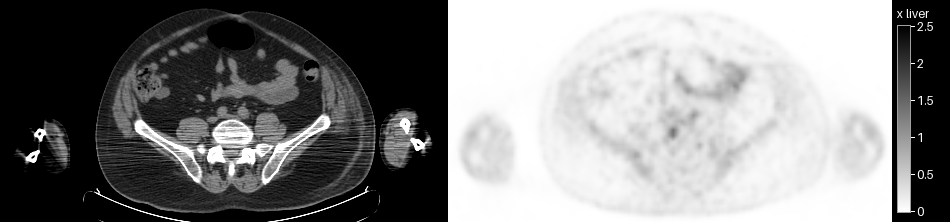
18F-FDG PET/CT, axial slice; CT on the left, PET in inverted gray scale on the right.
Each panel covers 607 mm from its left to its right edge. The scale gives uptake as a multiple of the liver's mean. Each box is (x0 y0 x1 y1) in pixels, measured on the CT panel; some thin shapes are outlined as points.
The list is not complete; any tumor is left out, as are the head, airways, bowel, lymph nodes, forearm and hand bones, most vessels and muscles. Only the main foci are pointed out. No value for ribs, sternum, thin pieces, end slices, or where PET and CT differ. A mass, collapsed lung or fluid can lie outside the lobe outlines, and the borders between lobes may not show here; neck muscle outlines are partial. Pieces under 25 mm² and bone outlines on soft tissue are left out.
Level of the iliac crests.
Left iliac artery at (238 107 249 118). Right common iliac artery: (217 107 226 115). Left iliac vein at (223 114 239 118). Right common iliac vein at (207 116 217 122). Left deep back muscles (236 167 259 191): mean uptake 0.3 times the liver's. The right deep back muscles are at (203 164 226 191), mean uptake 0.3 times the liver's. Left gluteus medius outline 316,134 319,134 316,143 295,161 284,165 287,156 295,148: mean uptake 0.3 times the liver's. Right gluteus medius at outline 150,142 157,144 175,157 179,166 154,149 150,145. Left psoas (255 113 287 140): mean uptake 0.3 times the liver's. The right iliopsoas is at (161 118 206 143), mean uptake 0.4 times the liver's. The left ilium is at outline 322,115 328,118 328,126 294,147 285,156 277,171 264,183 262,171 275,148 297,137, mean uptake 0.5 times the liver's. Right ilium outline 138,120 162,138 185,147 191,152 201,171 198,182 171,152 136,131 135,123: mean uptake 0.6 times the liver's. Sacrum at (245 144 271 156) and (209 147 220 153) and (197 145 204 152). Vertebra, (213 120 252 142) and (212 153 223 161) and (238 154 249 162) and (230 166 233 173), mean uptake 0.7 times the liver's.